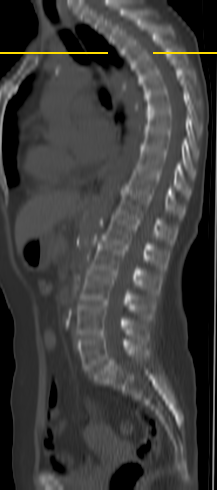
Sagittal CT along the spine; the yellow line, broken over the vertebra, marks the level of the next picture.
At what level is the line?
Level: T4.
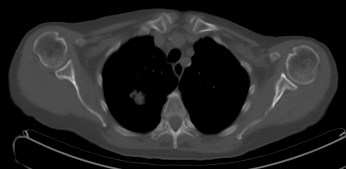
CT, axial slice, bone window.
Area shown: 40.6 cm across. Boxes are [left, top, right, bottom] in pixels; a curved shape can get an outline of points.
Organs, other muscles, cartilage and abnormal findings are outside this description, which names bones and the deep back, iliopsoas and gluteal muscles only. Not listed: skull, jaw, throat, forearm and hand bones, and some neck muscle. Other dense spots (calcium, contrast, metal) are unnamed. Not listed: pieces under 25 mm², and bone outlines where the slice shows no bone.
Part of T3 at [170, 92, 177, 95]. T4 vertebra at [163, 96, 185, 118] and [172, 134, 177, 147]. Part of T5: outline 183,121 189,129 197,134 196,137 186,133 163,133 155,139 152,138 154,134 165,126 166,122 175,132. Left 1st rib at [214, 35, 226, 47]. The left 2nd rib is at [241, 62, 250, 72]. Left 3rd rib: [249, 85, 253, 94]. Left 4th rib at [242, 102, 249, 112]. Left 5th rib: [218, 125, 236, 135] and [185, 116, 201, 133]. Right 1st rib: [137, 25, 148, 31]. Right 2nd rib at [106, 36, 120, 57]. Right 3rd rib: [98, 75, 101, 86]. Right 4th rib at [101, 101, 107, 112]. Right 5th rib: [115, 126, 136, 136] and [151, 119, 163, 134]. Sternum at [164, 15, 171, 22]. Left clavicle at [193, 19, 219, 32]. Right clavicle at [146, 16, 166, 31]. Left humerus: [286, 45, 318, 84]. The right humerus is at [34, 31, 67, 69]. The left scapula is at outline 282,71 296,84 296,88 286,90 270,114 261,122 248,127 238,138 237,135 252,121 261,117 270,105 273,82 and [271, 52, 279, 61]. Right scapula at outline 69,59 72,60 76,71 75,79 81,98 102,116 105,125 83,105 73,84 68,79 56,75 56,69 and [76, 40, 82, 44]. Left deep back muscles at [179, 135, 195, 146]. The right deep back muscles are at [156, 134, 171, 145].